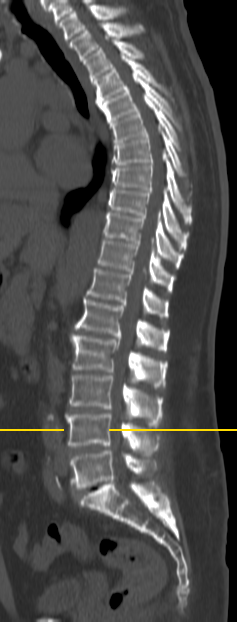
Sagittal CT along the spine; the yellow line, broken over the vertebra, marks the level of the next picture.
The line crosses the L4 vertebral body.
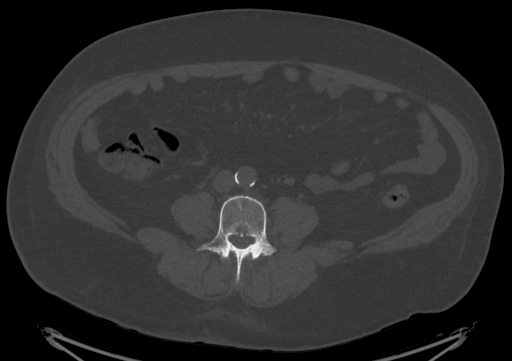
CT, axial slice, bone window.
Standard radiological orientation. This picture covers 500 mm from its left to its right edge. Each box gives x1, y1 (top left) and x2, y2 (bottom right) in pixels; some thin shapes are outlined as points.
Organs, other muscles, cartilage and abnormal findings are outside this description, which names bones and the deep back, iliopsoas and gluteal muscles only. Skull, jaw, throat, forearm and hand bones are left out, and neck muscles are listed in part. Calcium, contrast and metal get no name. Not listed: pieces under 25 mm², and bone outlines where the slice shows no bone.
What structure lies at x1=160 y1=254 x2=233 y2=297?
Right deep back muscles.
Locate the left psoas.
At x1=273 y1=199 x2=314 y2=241.
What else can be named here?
L4 vertebra: x1=198 y1=195 x2=274 y2=279
Left deep back muscles: x1=245 y1=254 x2=315 y2=304
Right psoas: x1=175 y1=194 x2=214 y2=235